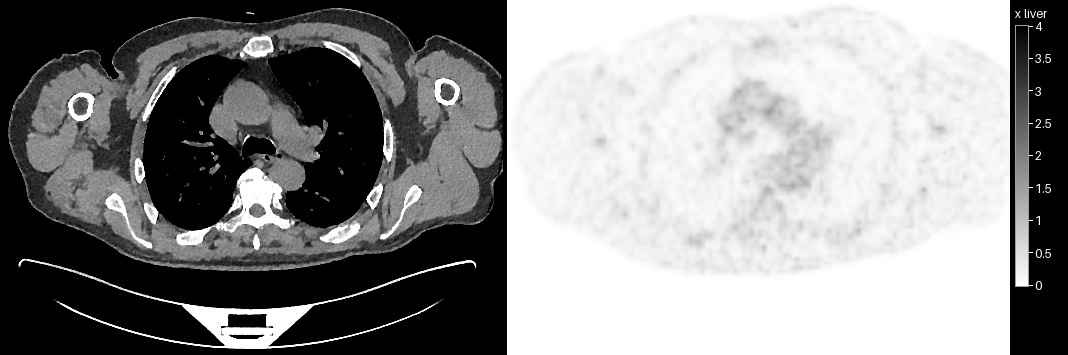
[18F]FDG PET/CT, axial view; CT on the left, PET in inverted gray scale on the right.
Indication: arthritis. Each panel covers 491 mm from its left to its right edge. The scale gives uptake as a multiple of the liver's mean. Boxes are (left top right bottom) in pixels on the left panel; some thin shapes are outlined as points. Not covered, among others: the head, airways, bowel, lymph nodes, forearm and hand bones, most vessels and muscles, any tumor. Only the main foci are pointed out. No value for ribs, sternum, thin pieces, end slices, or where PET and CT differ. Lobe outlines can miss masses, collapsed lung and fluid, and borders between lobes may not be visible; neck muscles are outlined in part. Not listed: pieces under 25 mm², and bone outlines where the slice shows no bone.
Chest.
On this slice:
Lower lobe of the left lung: (287 168 361 227); about 0.2 x liver
Lower lobe of the right lung: outline 235,185 228,209 222,217 202,229 184,229 214,207
Upper lobe of the left lung: (269 47 383 201); about 0.1 x liver
Upper lobe of the right lung: (143 55 251 227); about 0.2 x liver
Aorta: (226 82 268 123) and (269 159 305 190); about 0.8 x liver
Pulmonary artery: (274 108 313 159); about 0.8 x liver
Left paraspinal muscles: (262 227 298 247); about 0.3 x liver
Right paraspinal muscles: (219 225 251 247); about 0.5 x liver
Left humerus: (436 78 460 104); about 0.2 x liver
Right humerus: (68 92 93 120); about 0.3 x liver
Left scapula: outline 415,185 420,188 420,198 404,211 400,223 391,235 382,238 382,234 388,233 398,223 407,193
Right scapula: outline 112,195 119,196 134,235 148,242 148,247 135,240 127,226 126,219 119,212 107,207 107,198
Sternum: (245 36 273 58)
Vertebrae (parts of two levels): (240 168 262 179) and (225 182 288 232) and (254 234 259 249); about 0.6 x liver
Right ribs: outline 172,68 174,68 173,75 143,121 146,106 152,94 163,77 167,76 and (135 159 144 182) and (235 199 240 206) and (145 203 157 224) and (214 223 219 229) and (177 227 210 244)
Left ribs: (325 42 359 65) and (383 122 391 162) and (366 185 382 209) and (273 196 278 206) and (320 225 358 242)